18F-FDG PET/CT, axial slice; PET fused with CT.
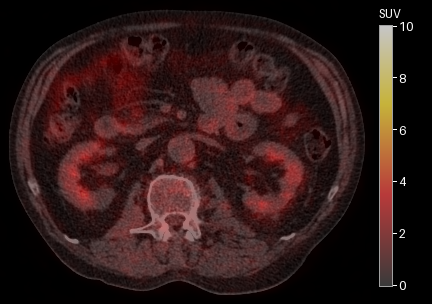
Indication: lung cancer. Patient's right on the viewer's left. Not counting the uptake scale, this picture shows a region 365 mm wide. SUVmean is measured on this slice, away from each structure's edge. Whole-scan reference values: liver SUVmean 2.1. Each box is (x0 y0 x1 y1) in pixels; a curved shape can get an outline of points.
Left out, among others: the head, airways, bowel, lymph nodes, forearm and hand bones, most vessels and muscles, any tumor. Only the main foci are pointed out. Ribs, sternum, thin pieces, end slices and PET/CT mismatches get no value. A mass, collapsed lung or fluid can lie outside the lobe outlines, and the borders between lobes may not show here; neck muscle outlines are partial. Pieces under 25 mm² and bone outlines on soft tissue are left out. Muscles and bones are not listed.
Abdominal level.
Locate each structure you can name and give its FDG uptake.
On this slice:
Left kidney: (242 141 303 213); SUVmean about 2.0, similar to the liver
Right kidney: (58 141 115 208); SUVmean about 1.9, similar to the liver
Pancreas: (127 110 164 134); SUVmean about 1.2, below the liver
Aorta: (167 135 194 162); SUVmean about 1.3, below the liver
Inferior vena cava: (136 138 150 149)